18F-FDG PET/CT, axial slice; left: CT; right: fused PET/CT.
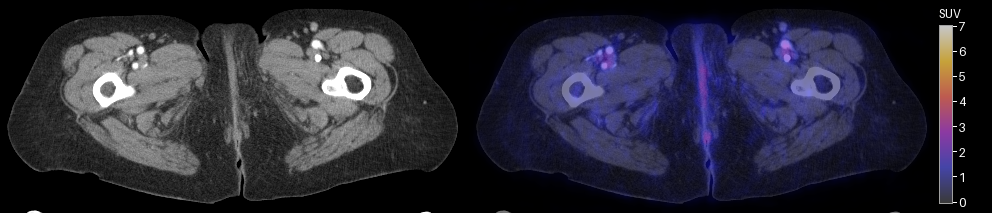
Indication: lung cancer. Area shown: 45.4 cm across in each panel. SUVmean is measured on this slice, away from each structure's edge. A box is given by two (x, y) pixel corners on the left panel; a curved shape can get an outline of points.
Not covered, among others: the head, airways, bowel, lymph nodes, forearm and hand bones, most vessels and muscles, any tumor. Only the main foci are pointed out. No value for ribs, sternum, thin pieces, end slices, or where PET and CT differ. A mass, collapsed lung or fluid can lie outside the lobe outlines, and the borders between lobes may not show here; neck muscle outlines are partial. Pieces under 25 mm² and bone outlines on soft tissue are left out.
Level of the upper thighs, below the pelvic bones.
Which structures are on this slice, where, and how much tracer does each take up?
[{"structure": "left gluteus maximus", "location": "(290, 113)-(381, 168)", "uptake": "SUVmean 0.6"}, {"structure": "right gluteus maximus", "location": "(90, 120)-(195, 172)", "uptake": "SUVmean 0.5"}, {"structure": "left femur", "location": "(323, 67)-(370, 99)", "uptake": "SUVmean 0.8"}, {"structure": "right femur", "location": "(93, 72)-(135, 106)", "uptake": "SUVmean 0.9"}]